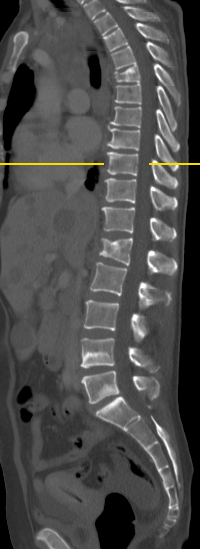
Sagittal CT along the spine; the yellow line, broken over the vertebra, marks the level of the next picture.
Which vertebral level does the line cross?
The line crosses the T10 vertebral body.
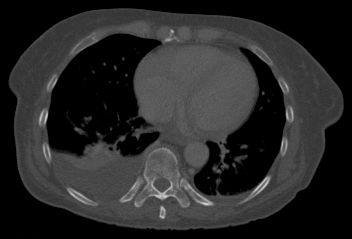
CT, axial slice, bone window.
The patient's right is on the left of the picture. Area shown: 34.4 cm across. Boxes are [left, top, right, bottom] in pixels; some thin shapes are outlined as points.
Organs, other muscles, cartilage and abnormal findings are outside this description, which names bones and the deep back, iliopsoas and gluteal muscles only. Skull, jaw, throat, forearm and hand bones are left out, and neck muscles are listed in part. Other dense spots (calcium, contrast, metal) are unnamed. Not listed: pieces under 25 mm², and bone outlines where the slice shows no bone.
Part of T9: [159, 206, 164, 218]. T10 vertebra: [135, 148, 189, 207]. The left 5th rib is at [252, 47, 271, 65]. Left 6th rib at [278, 78, 288, 93]. Left 7th rib at [286, 107, 293, 122]. The left 8th rib is at [280, 138, 287, 156]. Left 9th rib: [235, 177, 268, 205]. The left 10th rib is at [180, 179, 211, 205]. Right 5th rib at [71, 32, 97, 54]. The right 6th rib is at [47, 75, 56, 91]. The right 7th rib is at [40, 109, 46, 126]. Right 8th rib: [43, 143, 51, 163]. Right 9th rib at [67, 189, 97, 205]. The right 10th rib is at [121, 178, 143, 202]. The sternum is at [165, 32, 176, 40]. Left deep back muscles: [166, 201, 211, 219]. Right deep back muscles at [115, 201, 157, 217].